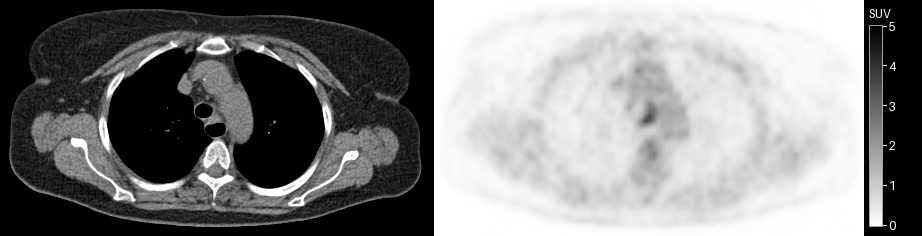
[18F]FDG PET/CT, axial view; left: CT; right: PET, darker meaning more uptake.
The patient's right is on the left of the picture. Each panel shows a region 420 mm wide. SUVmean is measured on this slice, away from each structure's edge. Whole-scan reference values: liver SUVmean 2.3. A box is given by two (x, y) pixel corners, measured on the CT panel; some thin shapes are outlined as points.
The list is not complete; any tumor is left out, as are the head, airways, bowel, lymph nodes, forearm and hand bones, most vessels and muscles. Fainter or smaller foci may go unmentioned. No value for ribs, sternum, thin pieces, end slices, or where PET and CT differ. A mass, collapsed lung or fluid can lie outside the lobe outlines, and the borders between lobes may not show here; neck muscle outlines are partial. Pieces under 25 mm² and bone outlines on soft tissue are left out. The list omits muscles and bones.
Chest.
The upper lobe of the left lung is at (234, 53)-(324, 187), mean SUV 0.5, well below the liver. Upper lobe of the right lung, (109, 50)-(210, 181), mean SUV 0.5, well below the liver. Aorta, (203, 65)-(251, 138), mean SUV 1.5, below the liver.
A focus of increased uptake lies in the chest, near the midline, at (210, 113)-(218, 121); SUV up to 3.5 here.